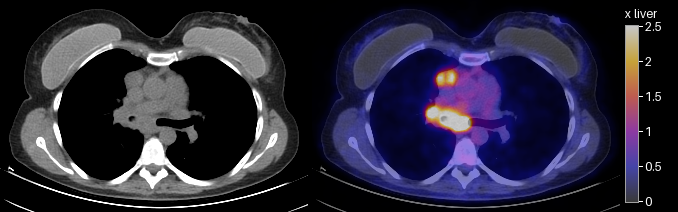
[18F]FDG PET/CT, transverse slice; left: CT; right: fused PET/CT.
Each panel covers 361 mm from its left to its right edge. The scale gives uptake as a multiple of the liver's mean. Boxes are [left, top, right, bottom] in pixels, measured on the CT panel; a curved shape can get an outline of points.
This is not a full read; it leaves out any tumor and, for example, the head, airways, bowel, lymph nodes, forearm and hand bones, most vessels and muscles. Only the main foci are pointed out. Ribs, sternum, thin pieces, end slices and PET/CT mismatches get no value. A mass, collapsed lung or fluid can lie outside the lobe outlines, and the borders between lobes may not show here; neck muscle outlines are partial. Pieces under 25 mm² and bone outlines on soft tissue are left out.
The slice passes through the chest.
[{"structure": "left lower lobe", "location": "[167, 131, 248, 179]", "uptake": "mean uptake 0.3 times the liver's"}, {"structure": "right lower lobe", "location": "[62, 125, 142, 179]", "uptake": "mean uptake 0.2 times the liver's"}, {"structure": "left upper lobe", "location": "[170, 57, 256, 146]", "uptake": "mean uptake 0.2 times the liver's"}, {"structure": "right upper lobe", "location": "[58, 49, 145, 136]", "uptake": "mean uptake 0.2 times the liver's"}, {"structure": "aorta", "location": "[143, 76, 164, 98] and [158, 126, 177, 144]", "uptake": "mean uptake 0.8 times the liver's"}, {"structure": "pulmonary artery", "location": "[139, 77, 185, 114] and [188, 129, 196, 138]", "uptake": "mean uptake 0.8 times the liver's"}, {"structure": "left deep back muscles", "location": "[157, 178, 186, 192]", "uptake": "mean uptake 0.4 times the liver's"}, {"structure": "right deep back muscles", "location": "[125, 178, 148, 191]"}, {"structure": "left scapula", "location": "[244, 134, 276, 167]"}, {"structure": "right scapula", "location": "[37, 137, 73, 173]"}, {"structure": "sternum", "location": "[147, 53, 176, 65]"}, {"structure": "vertebrae (parts of two levels)", "location": "[141, 140, 164, 164] and [141, 169, 148, 175] and [157, 170, 165, 174] and [140, 173, 166, 187]"}, {"structure": "right ribs", "location": "[80, 49, 102, 67] and [54, 92, 61, 110] and [54, 124, 62, 146] and [110, 160, 141, 183] and [71, 163, 87, 179]"}, {"structure": "left ribs", "location": "[221, 59, 239, 74] and [253, 89, 261, 110] and [255, 119, 262, 140] and [231, 153, 249, 174] and outline 166,160 185,175 209,184 186,182 165,164"}]
An area of increased uptake lies in the chest, right of the midline, next to the right upper lobe and the right lower lobe, covering [113, 104, 160, 132]; peak above 2.5 times the liver's mean, the top of the scale. A focus of increased uptake lies in the chest, right of the midline, next to the right upper lobe and the aorta, at [123, 69, 145, 85]; peak above 2.5 times the liver's mean, the top of the scale.